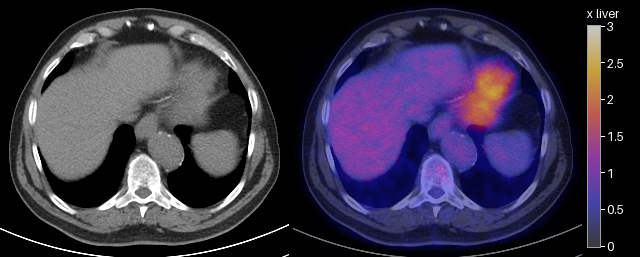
[18F]FDG PET/CT, axial slice; left: CT; right: fused PET/CT.
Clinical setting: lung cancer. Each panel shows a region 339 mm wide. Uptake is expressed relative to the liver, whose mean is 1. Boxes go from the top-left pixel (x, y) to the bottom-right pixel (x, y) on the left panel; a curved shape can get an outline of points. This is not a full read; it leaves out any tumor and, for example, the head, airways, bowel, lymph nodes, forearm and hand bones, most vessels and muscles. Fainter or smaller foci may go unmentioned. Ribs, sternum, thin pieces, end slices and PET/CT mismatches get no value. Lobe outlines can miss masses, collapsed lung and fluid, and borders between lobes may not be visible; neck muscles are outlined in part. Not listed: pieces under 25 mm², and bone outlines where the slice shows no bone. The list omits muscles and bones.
Lower chest and upper abdomen.
The liver is at (36, 44) to (170, 178), mean uptake on this slice 1.0 times the whole liver's mean. The lower lobe of the left lung is at (168, 131) to (244, 207) and (247, 100) to (250, 115), about 0.4 x liver. Lower lobe of the right lung outline (122, 125) (131, 127) (134, 144) (115, 192) (106, 201) (86, 207) (60, 198) (46, 176) (43, 161) (48, 171) (60, 181) (84, 179) (103, 165) (114, 134): about 0.4 x liver. Middle lobe of the right lung at outline (67, 54) (68, 60) (66, 70) (55, 75) (44, 87) (48, 76). Upper lobe of the left lung at (230, 71) to (246, 96). Spleen, (192, 130) to (236, 174), about 0.7 x liver. Heart muscle, (172, 70) to (215, 121), up to 2.4 x liver. Right ventricle at (169, 63) to (197, 85). Aorta (149, 132) to (184, 169): about 0.8 x liver. The IVC is at (117, 107) to (136, 121).